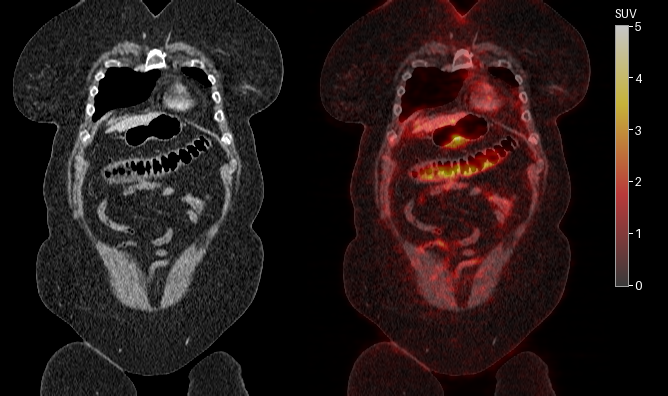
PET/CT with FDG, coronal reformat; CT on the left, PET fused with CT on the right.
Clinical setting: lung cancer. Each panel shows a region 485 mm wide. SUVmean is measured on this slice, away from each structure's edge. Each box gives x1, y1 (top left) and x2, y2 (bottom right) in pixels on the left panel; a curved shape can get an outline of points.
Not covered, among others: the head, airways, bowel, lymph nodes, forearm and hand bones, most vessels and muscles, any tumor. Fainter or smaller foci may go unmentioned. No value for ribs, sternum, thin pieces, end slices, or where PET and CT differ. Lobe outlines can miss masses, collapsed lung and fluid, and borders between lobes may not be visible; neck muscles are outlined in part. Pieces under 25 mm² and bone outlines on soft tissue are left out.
The plane lies in the front part of the trunk.
Anatomy and uptake:
- Liver: x1=107 y1=113 x2=159 y2=132
- Middle lobe of the right lung: x1=93 y1=71 x2=156 y2=119; mean SUV 0.3
- Upper lobe of the left lung: x1=182 y1=68 x2=209 y2=85
- Upper lobe of the right lung: x1=109 y1=68 x2=134 y2=72 and x1=145 y1=69 x2=158 y2=76
- Stomach with its contents: x1=124 y1=114 x2=182 y2=147; mean SUV 0.9
- Right ventricle: x1=169 y1=83 x2=193 y2=108
- Sternum: x1=145 y1=49 x2=164 y2=70
- Right ribs: x1=105 y1=60 x2=118 y2=67 and x1=96 y1=73 x2=103 y2=80 and x1=90 y1=86 x2=97 y2=95 and x1=87 y1=105 x2=93 y2=113 and x1=80 y1=131 x2=88 y2=138
- Left ribs: x1=191 y1=60 x2=201 y2=65 and x1=208 y1=75 x2=214 y2=83 and x1=212 y1=92 x2=219 y2=102 and x1=214 y1=111 x2=222 y2=121 and x1=223 y1=135 x2=229 y2=142